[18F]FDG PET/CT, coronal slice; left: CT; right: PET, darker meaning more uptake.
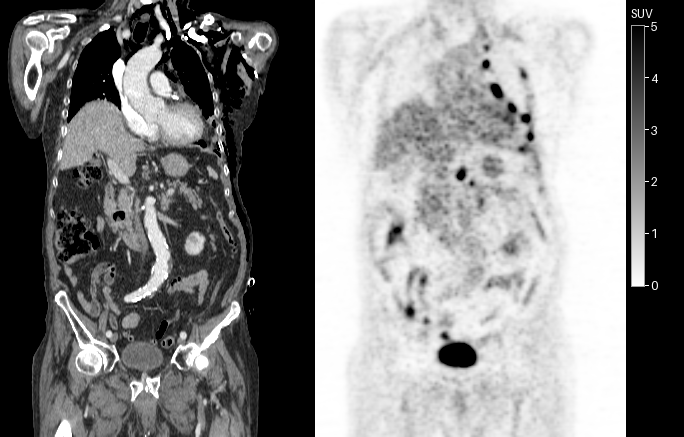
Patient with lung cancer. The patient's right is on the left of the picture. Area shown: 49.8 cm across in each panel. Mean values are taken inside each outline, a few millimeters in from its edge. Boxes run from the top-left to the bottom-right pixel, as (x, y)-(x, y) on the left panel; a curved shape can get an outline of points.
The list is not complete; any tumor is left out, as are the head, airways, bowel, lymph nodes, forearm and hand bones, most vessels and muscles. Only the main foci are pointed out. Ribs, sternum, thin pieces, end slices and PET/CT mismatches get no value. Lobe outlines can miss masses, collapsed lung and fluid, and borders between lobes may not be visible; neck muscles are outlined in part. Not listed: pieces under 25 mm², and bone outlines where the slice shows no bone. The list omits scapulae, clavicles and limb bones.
The plane lies in the middle of the trunk.
On this slice:
Left adrenal gland: (161, 193)-(173, 211)
Gallbladder: (90, 159)-(99, 164)
Left kidney: (184, 231)-(204, 254); SUVmean about 1.9
Liver: (59, 101)-(144, 175) and (148, 148)-(154, 149); SUVmean about 2.1
Left lower lobe: (197, 141)-(205, 145)
Right middle lobe: (68, 88)-(119, 121); SUVmean about 0.6
Left upper lobe: (166, 41)-(212, 115) and (164, 54)-(167, 61); SUVmean about 0.6
Right upper lobe: (71, 28)-(119, 89); SUVmean about 0.5
Pancreas: outline (177, 180) (186, 184) (187, 188) (195, 191) (201, 201) (200, 207) (192, 207) (192, 204) (187, 202) (183, 195) (178, 192) (177, 187) (168, 185) and (117, 189)-(132, 215) and (125, 218)-(129, 228); SUVmean about 2.0
Spleen: (207, 167)-(216, 179)
Stomach: (161, 154)-(189, 177); SUVmean about 2.3
Myocardium: outline (174, 101) (188, 101) (195, 105) (203, 120) (204, 127) (201, 136) (188, 145) (167, 145) (159, 142) (156, 136) (155, 124) (158, 124) (163, 134) (172, 141) (185, 141) (196, 132) (196, 116) (191, 110) (188, 108) (169, 110) (167, 108) (167, 105); SUVmean about 2.3
Right atrium: (120, 103)-(153, 136); SUVmean about 1.9
Left ventricle: (155, 107)-(196, 140); SUVmean about 2.3
Aorta: (123, 49)-(162, 115) and (144, 197)-(169, 288); SUVmean about 1.6
Left iliac or femoral artery: (180, 330)-(186, 338)
Right iliac or femoral artery: (124, 287)-(149, 301) and (106, 330)-(111, 337); SUVmean about 1.3
Left iliac or femoral vein: (177, 338)-(183, 344)
Right iliac or femoral vein: (110, 332)-(116, 342)
Inferior vena cava: outline (135, 221) (141, 227) (144, 234) (144, 241) (146, 242) (146, 250) (144, 251) (144, 258) (141, 265) (141, 249) (143, 246) (138, 234) (135, 232)
Portal and splenic vein: (107, 159)-(129, 183) and (166, 189)-(174, 194); SUVmean about 1.5
Pulmonary artery: (148, 71)-(169, 95); SUVmean about 1.7
Right gluteus medius: (54, 321)-(58, 333)
Right gluteus minimus: (59, 308)-(69, 352); SUVmean about 0.6
Left iliopsoas: outline (225, 308) (228, 308) (228, 314) (221, 322) (217, 323) (199, 342) (191, 340) (190, 334) (194, 326) (199, 326) and (208, 360)-(223, 387); SUVmean about 0.7
Right iliopsoas: outline (105, 306) (104, 337) (103, 340) (97, 340) (79, 320) (72, 308) (78, 309) (91, 321) (97, 323) and (72, 377)-(83, 393); SUVmean about 0.7
Left hip bone: outline (233, 300) (239, 306) (237, 316) (219, 328) (217, 337) (210, 344) (199, 349) (191, 365) (178, 368) (171, 363) (171, 358) (180, 343) (185, 345) (191, 341) (198, 347) (201, 346) (204, 339) (211, 333) (211, 330) (229, 314) and (147, 375)-(158, 398); SUVmean about 0.6
Right hip bone: outline (58, 291) (64, 291) (69, 307) (92, 338) (107, 345) (114, 345) (118, 354) (118, 361) (110, 370) (104, 370) (104, 364) (101, 361) (100, 363) (100, 358) (95, 353) (82, 350) (79, 346) (78, 339) (68, 320) (68, 315) (65, 314) (64, 309) (56, 301) and (130, 381)-(142, 400); SUVmean about 0.5
Vertebra: (140, 0)-(151, 3)
Right ribs: (100, 24)-(108, 31) and (82, 39)-(90, 44) and (72, 60)-(77, 68) and (67, 79)-(71, 87) and (64, 98)-(69, 104) and (62, 111)-(67, 117) and (62, 128)-(66, 136) and (57, 150)-(61, 160) and (53, 178)-(56, 187) and (51, 210)-(53, 217)
Left ribs: (180, 36)-(190, 46) and (196, 51)-(201, 57) and (208, 73)-(212, 80) and (213, 92)-(216, 100) and (214, 109)-(218, 115) and (216, 126)-(220, 134) and (218, 141)-(223, 151) and (224, 165)-(228, 175) and (225, 189)-(228, 196) and (229, 212)-(232, 215)
Focal uptake in the chest, left of the midline, next to the left upper lobe, at (174, 83)-(188, 95): peak over SUV 5, where the scale ends. Focal uptake in the chest, left of the midline, next to the left upper lobe and a left rib, at (208, 113)-(214, 123): peak over SUV 5, where the scale ends. A focus of increased uptake lies in the chest, left of the midline, next to the left upper lobe, at (166, 60)-(174, 68); peak over SUV 5, where the scale ends. A focus of increased uptake lies in the lower chest or upper abdomen, left of the midline, next to a left rib, at (212, 131)-(217, 140); peak over SUV 5, where the scale ends. Focal uptake in the chest, left of the midline, next to the left lower lobe, at (203, 144)-(210, 151): peak SUV 4.9 in this picture. A focus of increased uptake lies in the left lung field, in or next to the left upper lobe, at (205, 69)-(209, 78); peak SUV 4.3 in this picture.
There is increased uptake outside the named organs at (75, 227)-(85, 241) and (92, 308)-(97, 316) (highest among them: peak over SUV 5, where the scale ends). Uptake is also increased at (123, 343)-(160, 367), (141, 169)-(149, 179), (127, 334)-(131, 338) and (155, 182)-(157, 185) (highest among them: peak over SUV 5, where the scale ends).